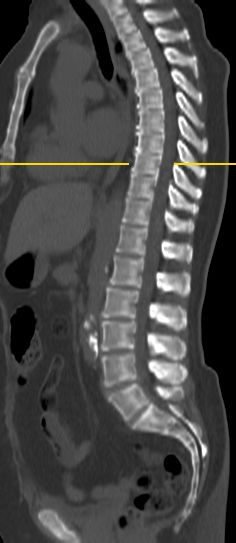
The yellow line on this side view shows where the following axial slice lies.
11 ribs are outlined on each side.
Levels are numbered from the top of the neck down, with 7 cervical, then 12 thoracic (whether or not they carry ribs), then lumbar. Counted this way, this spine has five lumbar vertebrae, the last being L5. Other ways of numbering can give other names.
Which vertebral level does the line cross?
The line runs through the body of T9.
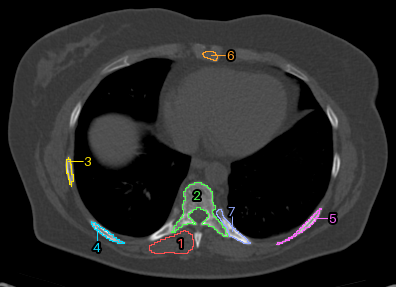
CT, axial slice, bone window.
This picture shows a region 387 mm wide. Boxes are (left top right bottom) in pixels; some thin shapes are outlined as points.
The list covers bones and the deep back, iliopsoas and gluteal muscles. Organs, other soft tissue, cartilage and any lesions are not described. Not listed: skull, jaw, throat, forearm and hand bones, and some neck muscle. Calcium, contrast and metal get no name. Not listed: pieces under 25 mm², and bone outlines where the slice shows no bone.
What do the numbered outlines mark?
1: right deep back muscles
2: T9 vertebra
3: right 7th rib
4: right 8th rib
5: left 8th rib
6: sternum
7: left 9th rib
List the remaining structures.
Part of T8: (194 231 201 246)
Left 5th rib: (285 65 307 81)
Left 6th rib: (326 107 336 129)
Left 7th rib: (333 153 339 178)
Right 5th rib: (102 56 128 72)
Right 6th rib: (69 102 79 127)
Right 9th rib: (149 209 179 240)
Left deep back muscles: (203 231 247 256)